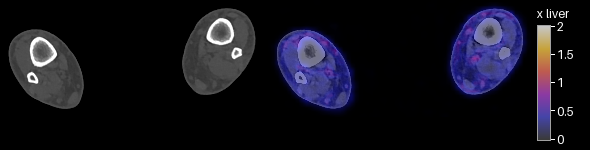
[18F]FDG PET/CT, axial view (bone window); CT on the left, PET fused with CT on the right.
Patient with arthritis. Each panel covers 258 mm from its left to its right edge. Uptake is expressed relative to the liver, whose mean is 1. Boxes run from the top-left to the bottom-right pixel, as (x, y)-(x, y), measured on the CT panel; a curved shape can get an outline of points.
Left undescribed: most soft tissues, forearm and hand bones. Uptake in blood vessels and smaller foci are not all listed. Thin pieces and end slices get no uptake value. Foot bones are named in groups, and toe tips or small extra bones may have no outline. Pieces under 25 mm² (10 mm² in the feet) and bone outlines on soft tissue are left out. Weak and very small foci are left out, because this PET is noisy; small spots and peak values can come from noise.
The slice passes through the lower legs.
Structures:
Left fibula: (231, 48)-(242, 59)
Right fibula: (27, 72)-(38, 83)
Left tibia: (206, 17)-(235, 45); about 0.1 x liver
Right tibia: (30, 37)-(56, 68); about 0.1 x liver